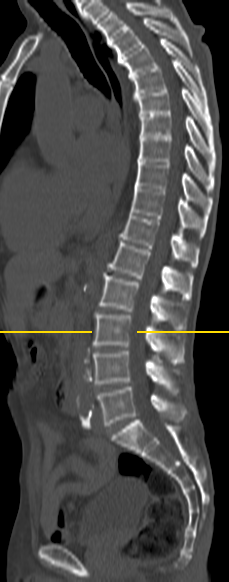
Sagittal CT along the spine; the yellow line, broken over the vertebra, marks the level of the next picture.
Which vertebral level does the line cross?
Level: L3.
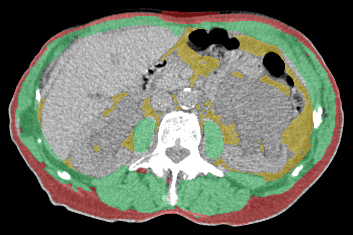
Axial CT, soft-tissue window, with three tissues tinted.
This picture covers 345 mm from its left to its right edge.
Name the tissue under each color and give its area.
Green: skeletal muscle, 146 cm²
Red: subcutaneous fat, 69 cm²
Yellow: visceral fat, 46 cm²